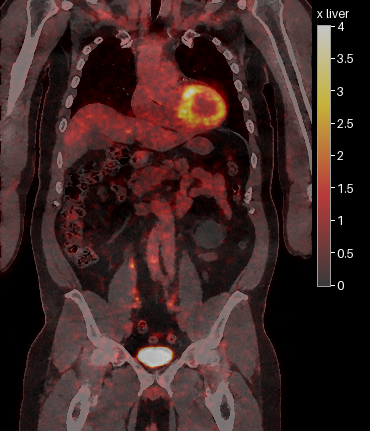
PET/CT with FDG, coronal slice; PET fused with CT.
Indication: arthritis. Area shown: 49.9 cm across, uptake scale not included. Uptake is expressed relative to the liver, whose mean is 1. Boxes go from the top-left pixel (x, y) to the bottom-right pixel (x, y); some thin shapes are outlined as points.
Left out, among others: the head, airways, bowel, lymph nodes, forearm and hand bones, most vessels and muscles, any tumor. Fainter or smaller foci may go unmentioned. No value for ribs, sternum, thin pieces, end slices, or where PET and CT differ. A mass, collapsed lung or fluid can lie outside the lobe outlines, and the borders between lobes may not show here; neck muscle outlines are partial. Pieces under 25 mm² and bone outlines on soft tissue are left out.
The plane lies in the middle of the trunk.
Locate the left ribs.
At (182, 29) to (199, 46) and (213, 37) to (219, 44) and (223, 50) to (231, 58) and (230, 62) to (237, 71) and (235, 80) to (241, 90) and (242, 97) to (248, 109) and (247, 120) to (252, 131) and (251, 152) to (256, 166) and (244, 187) to (251, 201) and (249, 209) to (253, 213).
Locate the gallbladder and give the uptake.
At (87, 131) to (109, 148); mean uptake 0.4 times the liver's.
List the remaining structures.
Right thyroid lobe: (138, 0) to (150, 16); mean uptake 0.8 times the liver's
Left femur: (205, 377) to (234, 430) and (201, 350) to (219, 368); mean uptake 0.1 times the liver's
Left humerus: outline (255, 0) (282, 1) (282, 23) (284, 24) (284, 30) (296, 60) (301, 83) (310, 105) (311, 173) (308, 147) (299, 124) (299, 117) (292, 103) (285, 76) (281, 66) (278, 64) (271, 37) (262, 22) (252, 13) (252, 5) and (308, 182) to (311, 191); mean uptake 0.2 times the liver's
Right iliopsoas: (82, 262) to (135, 339); mean uptake 0.2 times the liver's
Left ventricle: (171, 90) to (219, 124); mean uptake 1.7 times the liver's
Right scapula: (62, 0) to (71, 8)
Left iliac vein: (176, 314) to (184, 330)
Right ilium, acetabulum and pubic bone: outline (71, 290) (78, 290) (83, 297) (101, 338) (118, 342) (132, 357) (133, 361) (153, 375) (151, 384) (145, 386) (139, 394) (138, 391) (141, 384) (133, 367) (127, 361) (122, 364) (114, 364) (111, 360) (108, 360) (105, 351) (100, 346) (94, 345) (88, 338) (85, 320) (79, 305) (70, 296) (65, 296); mean uptake 0.3 times the liver's
Left iliopsoas: (179, 261) to (231, 339); mean uptake 0.2 times the liver's
Left ilium, acetabulum and pubic bone: outline (236, 290) (247, 296) (245, 299) (238, 300) (230, 310) (218, 343) (208, 346) (204, 351) (202, 360) (195, 366) (190, 366) (186, 363) (179, 366) (168, 384) (171, 391) (170, 395) (168, 394) (165, 387) (157, 383) (155, 376) (167, 369) (169, 365) (174, 364) (192, 342) (207, 338) (229, 297); mean uptake 0.3 times the liver's
Right gluteus minimus: (69, 301) to (83, 340); mean uptake 0.3 times the liver's
Right ventricle: (159, 106) to (182, 128); mean uptake 0.9 times the liver's
Right iliac artery: (132, 301) to (140, 306)
Right clavicle: (87, 0) to (96, 3)
Right gluteus medius: (52, 311) to (71, 354); mean uptake 0.2 times the liver's
Right iliac vein: (124, 321) to (131, 336)
Left clavicle: (211, 0) to (220, 1)
Liver: (63, 102) to (188, 165); here 0.9 times the whole liver's mean
Right ribs: (115, 31) to (131, 46) and (94, 36) to (101, 43) and (82, 46) to (90, 54) and (77, 59) to (83, 69) and (71, 76) to (79, 86) and (65, 95) to (72, 106) and (59, 119) to (65, 130) and (57, 152) to (61, 166) and (56, 181) to (60, 191) and (53, 201) to (58, 205)
Left iliac artery: (158, 274) to (168, 288) and (167, 302) to (178, 310) and (165, 292) to (167, 295)
Left gluteus medius: (229, 305) to (253, 355); mean uptake 0.2 times the liver's
Left kidney: (210, 222) to (221, 241)
Portal and splenic vein: outline (151, 162) (156, 162) (157, 164) (165, 166) (167, 167) (168, 171) (178, 175) (171, 178) (170, 176) (157, 171) (154, 166) (151, 166) and (136, 136) to (141, 139); mean uptake 0.9 times the liver's
Right upper lobe: (82, 37) to (134, 78); mean uptake 0.2 times the liver's
Right middle lobe: (71, 74) to (134, 114); mean uptake 0.2 times the liver's
Pulmonary artery: (161, 61) to (175, 84); mean uptake 0.9 times the liver's
Urinary bladder: (140, 349) to (169, 365); peak over 4 x liver, where the scale ends
Inferior vena cava: (144, 229) to (158, 270); mean uptake 1.0 times the liver's
Pancreas: (132, 166) to (162, 195) and (163, 159) to (188, 173); mean uptake 0.6 times the liver's
Right humerus: outline (28, 0) (53, 0) (56, 10) (43, 20) (24, 76) (22, 88) (15, 97) (11, 109) (6, 113) (10, 72) (23, 45) (27, 29) (28, 16) (26, 7); mean uptake 0.2 times the liver's
Myocardium: outline (191, 84) (210, 86) (221, 97) (225, 105) (225, 116) (217, 126) (201, 130) (185, 128) (171, 114) (169, 105) (174, 105) (190, 124) (213, 124) (218, 119) (220, 106) (216, 97) (209, 91) (193, 89) (181, 99) (178, 98) (176, 91) (183, 86); mean uptake 2.0 times the liver's
Aorta: (136, 44) to (169, 101) and (152, 230) to (159, 251); mean uptake 0.9 times the liver's
Left thyroid lobe: (160, 0) to (171, 15); mean uptake 0.5 times the liver's
Right femur: (66, 384) to (96, 430) and (91, 349) to (107, 365); mean uptake 0.2 times the liver's
Right atrium: (130, 85) to (160, 123); mean uptake 0.9 times the liver's
Left upper lobe: outline (197, 36) (212, 42) (228, 64) (235, 91) (237, 92) (237, 99) (242, 104) (242, 119) (247, 135) (236, 131) (229, 124) (229, 109) (220, 92) (206, 81) (186, 75) (180, 68) (179, 62) (175, 59) (177, 47) (180, 44) (192, 47); mean uptake 0.2 times the liver's
Stomach: (186, 136) to (212, 154); mean uptake 0.6 times the liver's
Left scapula: (238, 0) to (245, 8)
Left gluteus minimus: (224, 307) to (239, 340) and (232, 347) to (237, 358); mean uptake 0.3 times the liver's
There is also increased uptake at (135, 297) to (137, 300) (peak uptake 2.6 times the liver's mean), outside the named organs.